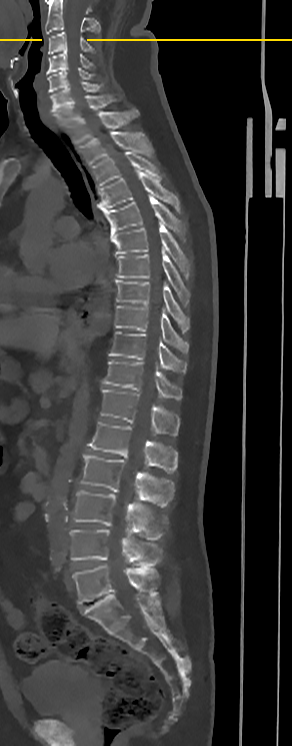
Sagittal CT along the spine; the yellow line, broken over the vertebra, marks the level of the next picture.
The line runs through the body of C3.
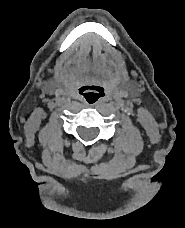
Axial CT, soft-tissue window.
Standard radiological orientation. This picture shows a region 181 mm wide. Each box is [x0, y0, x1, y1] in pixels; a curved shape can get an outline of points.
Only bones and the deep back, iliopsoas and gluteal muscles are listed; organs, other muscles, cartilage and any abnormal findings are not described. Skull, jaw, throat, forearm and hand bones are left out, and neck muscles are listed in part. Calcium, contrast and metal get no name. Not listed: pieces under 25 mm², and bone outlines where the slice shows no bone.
C3 vertebra: [59, 108, 119, 147].